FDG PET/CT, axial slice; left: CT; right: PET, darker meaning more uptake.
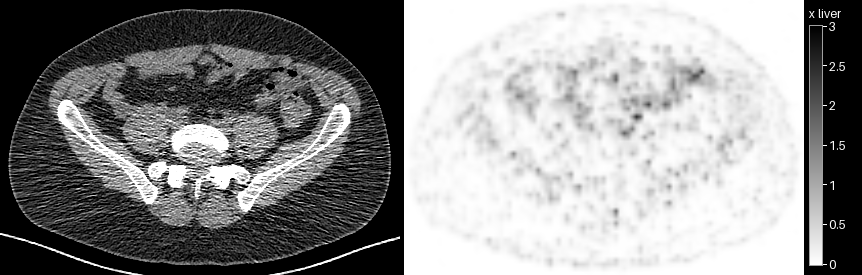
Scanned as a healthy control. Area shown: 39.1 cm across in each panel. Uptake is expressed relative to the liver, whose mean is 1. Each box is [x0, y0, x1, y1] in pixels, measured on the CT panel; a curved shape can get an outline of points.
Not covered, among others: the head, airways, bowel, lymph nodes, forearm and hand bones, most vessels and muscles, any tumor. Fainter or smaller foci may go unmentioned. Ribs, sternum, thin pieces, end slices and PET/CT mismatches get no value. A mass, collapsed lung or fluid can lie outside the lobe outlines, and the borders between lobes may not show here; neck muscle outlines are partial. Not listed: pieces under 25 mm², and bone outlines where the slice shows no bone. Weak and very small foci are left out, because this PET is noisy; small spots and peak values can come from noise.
Pelvis.
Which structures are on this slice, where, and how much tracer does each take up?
Left iliac artery: [224, 114, 235, 122]. Right iliac artery: [174, 106, 187, 114]. Left iliac vein at [211, 120, 230, 133]. Right iliac vein: [170, 114, 184, 128]. Left deep back muscles, [201, 189, 237, 225], mean uptake 0.2 times the liver's. Right deep back muscles, [156, 186, 192, 222], mean uptake 0.1 times the liver's. Left gluteus medius, outline 339,138 343,140 340,154 320,176 277,202 270,205 259,203 262,192 274,180 320,154, mean uptake 0.3 times the liver's. The right gluteus medius is at outline 65,132 70,132 121,169 132,181 137,191 135,197 128,197 96,176 68,146, mean uptake 0.2 times the liver's. The left psoas is at [231, 115, 275, 156], mean uptake 0.3 times the liver's. The left iliacus is at outline 322,115 323,125 306,148 281,162 264,166 265,161 284,144 307,134, mean uptake 0.2 times the liver's. Right psoas [124, 106, 169, 151]: mean uptake 0.2 times the liver's. Right iliacus outline 85,115 92,118 108,135 126,144 132,159 97,139 88,126: mean uptake 0.2 times the liver's. Left ilium, outline 339,103 349,110 349,122 343,131 320,153 268,182 249,210 242,210 239,192 244,191 256,175 300,155 318,137 331,110, mean uptake 0.4 times the liver's. Right ilium outline 65,98 72,101 97,140 137,166 157,187 157,196 152,203 145,202 138,187 120,166 59,120 57,106: mean uptake 0.5 times the liver's. Sacrum [213, 164, 249, 183] and [148, 161, 184, 179]: mean uptake 0.3 times the liver's. Vertebra, [171, 124, 227, 151] and [176, 174, 183, 186] and [207, 174, 220, 182] and [194, 180, 200, 196], mean uptake 0.4 times the liver's.